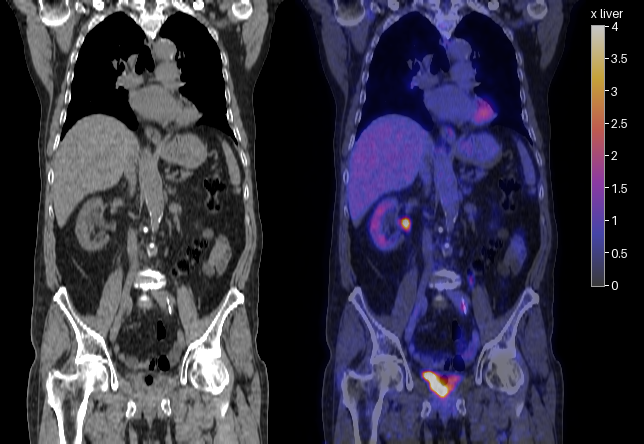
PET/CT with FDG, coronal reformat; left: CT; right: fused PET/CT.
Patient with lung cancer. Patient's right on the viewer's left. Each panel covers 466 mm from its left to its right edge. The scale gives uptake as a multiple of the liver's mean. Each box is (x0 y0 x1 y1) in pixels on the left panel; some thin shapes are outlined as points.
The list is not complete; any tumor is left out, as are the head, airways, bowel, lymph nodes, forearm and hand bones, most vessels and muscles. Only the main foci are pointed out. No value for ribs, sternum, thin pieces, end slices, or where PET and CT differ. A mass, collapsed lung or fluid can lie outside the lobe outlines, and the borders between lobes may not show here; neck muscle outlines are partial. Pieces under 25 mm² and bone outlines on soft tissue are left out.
The plane lies in the middle of the trunk.
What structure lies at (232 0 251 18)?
Left humerus, mean uptake 0.2 times the liver's.
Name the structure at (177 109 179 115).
Left ventricle.
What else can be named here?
Right upper lobe: (74 13 143 77); mean uptake 0.2 times the liver's
Pulmonary artery: (157 66 175 80) and (120 75 140 83); mean uptake 0.6 times the liver's
Vertebrae (parts of four levels): (126 0 172 18) and (141 19 160 37) and (142 269 162 277) and (139 281 163 287) and (141 297 146 299); mean uptake 0.7 times the liver's
Left iliopsoas: (177 288 225 343) and (211 400 221 412); mean uptake 0.3 times the liver's
Right femur: (46 363 107 443); mean uptake 0.3 times the liver's
Right clavicle: (93 0 102 8)
Left gluteus minimus: (222 316 236 365); mean uptake 0.3 times the liver's
Right iliac vein: outline 129,275 134,275 134,277 129,288 127,305 121,316 115,340 111,343 110,331 117,318 122,291
Myocardium: (174 103 199 127); mean uptake 1.5 times the liver's
Urinary bladder: (160 375 168 380)
Right middle lobe: (72 75 121 93); mean uptake 0.3 times the liver's
Right ribs: (117 0 123 5) and (89 16 102 27) and (132 16 138 21) and (76 38 83 46) and (71 53 77 62) and (67 72 72 83) and (65 91 69 102) and (60 113 65 124) and (54 134 59 149) and (48 169 53 183) and (49 206 53 215)
Right ilium and acetabulum: outline 59,288 64,288 66,291 70,309 76,318 80,319 87,328 91,328 96,335 102,338 116,375 116,390 112,390 110,374 101,371 96,365 77,365 75,362 78,341 70,319 67,318 63,310 60,309 59,303 54,299; mean uptake 0.4 times the liver's
Left inferior pubic (ischiopubic) ramus: (161 397 170 415)
Right gluteus medius: (41 303 66 374); mean uptake 0.4 times the liver's
Left iliac vein: (150 291 165 309) and (177 328 184 346); mean uptake 0.7 times the liver's
Stomach: (158 134 206 168); mean uptake 0.7 times the liver's
Right scapula: (76 3 83 12)
Right inferior pubic (ischiopubic) ramus: (126 400 135 418)
Left clavicle: (194 0 202 8)
Left gluteus medius: (232 306 248 359); mean uptake 0.3 times the liver's
Portal and splenic vein: (166 172 174 177)
Right humerus: (39 0 69 24); mean uptake 0.2 times the liver's
Left iliac artery: (165 291 175 305)
Left atrium: (131 84 178 121); mean uptake 0.7 times the liver's
Left ribs: (173 0 193 15) and (163 16 165 21) and (208 28 217 40) and (221 53 225 65) and (223 69 227 80) and (225 91 229 102) and (226 109 232 121) and (234 128 239 140) and (241 153 246 165) and (245 188 247 199)
Left femur: (191 356 228 396) and (221 403 225 415); mean uptake 0.1 times the liver's
Right adrenal gland: (122 184 124 187)
Left adrenal gland: (168 184 175 193)
Spleen: (221 141 240 193); mean uptake 0.6 times the liver's
Right lower lobe: (62 91 136 137); mean uptake 0.3 times the liver's
Inferior vena cava: (124 156 136 193) and (128 228 136 252) and (134 260 136 265)
Left upper lobe: (161 13 225 112); mean uptake 0.2 times the liver's
Pancreas: (174 172 190 180)
Right gluteus minimus: outline 66,319 71,322 74,328 77,349 73,365 65,368 64,371 57,371 59,366 62,366 67,359 70,349 70,335 67,330
Liver: (54 113 138 227); mean uptake on this slice 1.0 times the whole liver's mean
Left lower lobe: outline 204,113 224,113 228,127 233,131 234,140 232,134 228,133 227,130 221,130 215,124 202,124 199,119 202,118
Right iliopsoas: (79 272 121 337); mean uptake 0.3 times the liver's
Right kidney: (75 197 109 249); mean uptake 1.1 times the liver's
Aorta: (140 147 163 230) and (155 41 175 58) and (151 244 154 252); mean uptake 0.7 times the liver's
Left ilium and acetabulum: outline 235,288 239,294 242,294 243,299 242,302 237,302 234,309 230,309 223,319 219,335 220,355 215,355 214,359 212,355 206,355 205,359 198,362 194,368 190,365 186,372 185,384 181,384 181,369 188,347 194,341 198,341 199,338 203,337 207,328 210,327 218,313 221,312 229,291 234,291; mean uptake 0.4 times the liver's
On PET there is increased uptake at (106 219 114 230), in or next to the right kidney (peak above 4 times the liver's mean, the top of the scale).
There is also increased uptake at (128 372 160 396) (peak above 4 times the liver's mean, the top of the scale).